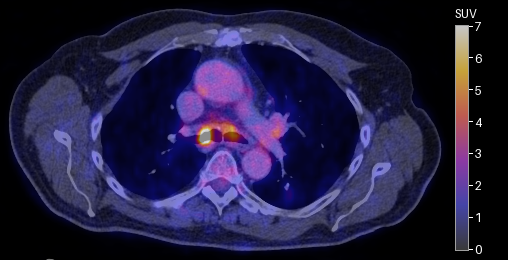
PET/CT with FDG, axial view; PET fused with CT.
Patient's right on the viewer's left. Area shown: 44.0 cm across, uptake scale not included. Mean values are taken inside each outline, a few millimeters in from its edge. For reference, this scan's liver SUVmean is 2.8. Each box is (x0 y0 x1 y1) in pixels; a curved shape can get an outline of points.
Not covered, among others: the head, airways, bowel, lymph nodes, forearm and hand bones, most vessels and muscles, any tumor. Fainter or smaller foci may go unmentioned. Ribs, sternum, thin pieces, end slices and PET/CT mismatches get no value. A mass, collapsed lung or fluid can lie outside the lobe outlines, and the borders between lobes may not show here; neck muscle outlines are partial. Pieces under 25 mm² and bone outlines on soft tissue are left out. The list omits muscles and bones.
Chest.
Anatomy and uptake:
Left lower lobe: (254 155 344 208); SUVmean 0.8, well below the liver
Right lower lobe: outline 199,154 204,155 204,160 192,179 166,196 150,197 180,174
Left upper lobe: (242 44 358 165); SUVmean 0.6, well below the liver
Right upper lobe: (102 51 198 196); SUVmean 0.6, well below the liver
Aorta: (196 60 243 102) and (242 149 270 179); SUVmean 2.4, similar to the liver
Pulmonary artery: (239 103 281 153); SUVmean 2.5, similar to the liver
A focus of increased uptake lies in the chest, near the midline, at (197 122 218 145); peak above SUV 7, the top of the scale. There is a focus of increased uptake in the chest, near the midline (peak SUV 5.4 in this picture), at (221 122 238 140).